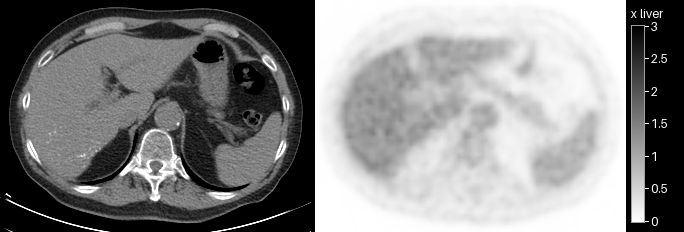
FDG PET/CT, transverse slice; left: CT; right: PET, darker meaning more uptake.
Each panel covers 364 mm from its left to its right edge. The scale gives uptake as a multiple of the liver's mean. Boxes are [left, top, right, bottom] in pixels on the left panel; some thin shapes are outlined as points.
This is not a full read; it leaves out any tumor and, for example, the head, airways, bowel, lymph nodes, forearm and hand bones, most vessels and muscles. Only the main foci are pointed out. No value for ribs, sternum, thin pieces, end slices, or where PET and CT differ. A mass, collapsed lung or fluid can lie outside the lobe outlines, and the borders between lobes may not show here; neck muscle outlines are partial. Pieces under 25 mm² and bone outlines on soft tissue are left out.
Lower chest and upper abdomen.
Outlined structures:
- Liver: [28, 34, 203, 176]; mean uptake on this slice 1.1 times the whole liver's mean
- Left lower lobe: [183, 160, 221, 189]
- Right lower lobe: [92, 174, 114, 182]
- Spleen: [215, 112, 280, 185]; mean uptake 0.9 times the liver's
- Stomach: [190, 39, 228, 107]; mean uptake 0.5 times the liver's
- Aorta: [154, 103, 180, 130]; mean uptake 0.9 times the liver's
- Inferior vena cava: [117, 109, 137, 127]; mean uptake 1.0 times the liver's
- Portal and splenic vein: [105, 85, 119, 99] and [224, 130, 233, 143]
- Left deep back muscles: [160, 182, 208, 207]; mean uptake 0.3 times the liver's
- Right deep back muscles: [101, 178, 147, 203]; mean uptake 0.3 times the liver's
- Vertebrae (parts of two levels): [132, 129, 175, 174] and [144, 174, 164, 200]; mean uptake 0.7 times the liver's
- Right ribs: [38, 51, 52, 66] and [23, 93, 29, 108] and [27, 140, 39, 162] and [119, 158, 136, 175] and [75, 186, 97, 192]
- Left ribs: [263, 56, 276, 70] and [282, 96, 288, 110] and [275, 141, 285, 159] and [175, 159, 188, 178] and [208, 192, 234, 198]